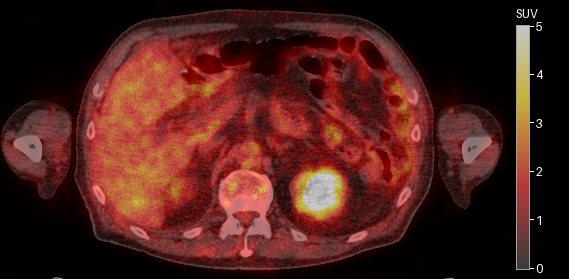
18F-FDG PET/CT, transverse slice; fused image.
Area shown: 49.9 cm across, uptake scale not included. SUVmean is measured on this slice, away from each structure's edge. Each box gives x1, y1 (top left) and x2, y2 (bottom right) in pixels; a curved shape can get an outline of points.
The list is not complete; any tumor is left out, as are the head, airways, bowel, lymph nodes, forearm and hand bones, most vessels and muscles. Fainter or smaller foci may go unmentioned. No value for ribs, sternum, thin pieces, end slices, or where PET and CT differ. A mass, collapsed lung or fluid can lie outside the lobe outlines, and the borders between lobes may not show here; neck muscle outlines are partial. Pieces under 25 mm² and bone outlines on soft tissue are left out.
Abdominal level.
Left adrenal gland at x1=275 y1=143 x2=291 y2=152. Left kidney x1=289 y1=167 x2=347 y2=219: SUVmean 4.5, well above the liver. Right kidney at x1=169 y1=176 x2=191 y2=202. Liver x1=95 y1=41 x2=216 y2=226 and x1=175 y1=41 x2=187 y2=46: SUVmean 2.2. Pancreas: x1=214 y1=84 x2=243 y2=109. The stomach is at x1=194 y1=49 x2=233 y2=89, SUVmean 1.7, below the liver. Aorta x1=235 y1=141 x2=260 y2=166: SUVmean 2.1, similar to the liver. Inferior vena cava x1=198 y1=133 x2=222 y2=151: SUVmean 1.8, below the liver. Portal and splenic vein, outline 235,96 240,98 239,108 228,119 194,129 186,126 192,116 220,109, SUVmean 1.7, below the liver. The left deep back muscles are at x1=254 y1=230 x2=334 y2=257, SUVmean 1.1. The right deep back muscles are at x1=164 y1=233 x2=239 y2=256, SUVmean 1.2. The left humerus is at x1=462 y1=136 x2=491 y2=163, SUVmean 0.4. The right humerus is at x1=14 y1=135 x2=41 y2=161, SUVmean 0.5. The vertebrae (parts of two levels) are at x1=220 y1=170 x2=271 y2=239 and x1=231 y1=226 x2=242 y2=232 and x1=249 y1=226 x2=262 y2=234 and x1=241 y1=244 x2=250 y2=256, SUVmean 1.9. The right ribs are at x1=94 y1=86 x2=102 y2=95 and x1=87 y1=121 x2=94 y2=137 and x1=94 y1=186 x2=103 y2=203 and x1=131 y1=226 x2=148 y2=237 and x1=183 y1=228 x2=200 y2=237. The left ribs are at x1=409 y1=90 x2=416 y2=103 and x1=412 y1=124 x2=419 y2=140 and x1=398 y1=187 x2=410 y2=205 and x1=349 y1=230 x2=367 y2=240 and x1=292 y1=230 x2=307 y2=240.
On PET there is increased uptake at x1=302 y1=172 x2=338 y2=212, in or next to the left kidney (peak above SUV 5, the top of the scale).